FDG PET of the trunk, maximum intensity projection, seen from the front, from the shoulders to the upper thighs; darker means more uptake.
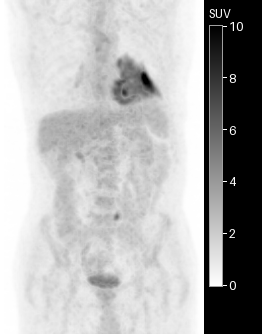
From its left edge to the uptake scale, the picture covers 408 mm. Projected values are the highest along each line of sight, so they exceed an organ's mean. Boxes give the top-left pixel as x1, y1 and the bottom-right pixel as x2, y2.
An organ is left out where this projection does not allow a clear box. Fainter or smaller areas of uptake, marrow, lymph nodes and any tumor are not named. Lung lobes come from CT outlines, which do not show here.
Visible uptake, head to foot:
Spleen: x1=121 y1=98 x2=171 y2=145; projected value about SUV 2.3
Liver: x1=35 y1=107 x2=143 y2=162; projected value about SUV 2.8
Left kidney: x1=124 y1=125 x2=156 y2=168; peak SUV 3.3 in this picture
Right kidney: x1=54 y1=137 x2=89 y2=169; peak SUV 4.2 in this picture
Urinary bladder: x1=87 y1=272 x2=124 y2=292; peak SUV 5.3 in this picture
An area of increased uptake lies in the chest, left of the midline, covering x1=115 y1=56 x2=160 y2=99; peak above SUV 10, the top of the scale. There is a focus of increased uptake over the spine (peak SUV 5.5 in this picture), at x1=113 y1=213 x2=119 y2=220.